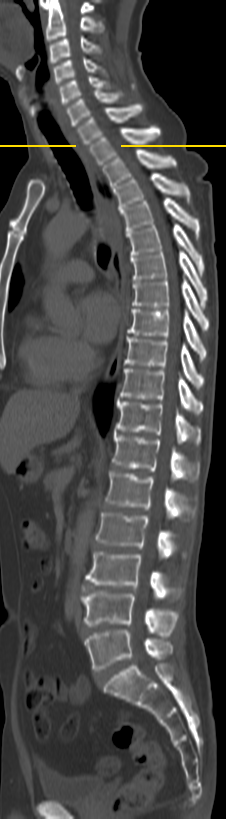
The yellow line on this side view shows where the following axial slice lies.
The line runs through the body of T1.
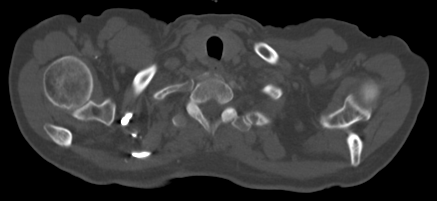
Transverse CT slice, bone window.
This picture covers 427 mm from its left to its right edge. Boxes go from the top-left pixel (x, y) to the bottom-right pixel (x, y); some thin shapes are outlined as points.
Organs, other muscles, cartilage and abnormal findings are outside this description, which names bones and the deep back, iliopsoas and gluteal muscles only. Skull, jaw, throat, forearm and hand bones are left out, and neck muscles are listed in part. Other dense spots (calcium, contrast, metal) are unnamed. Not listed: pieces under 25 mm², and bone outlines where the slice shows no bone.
Part of C7: (199, 72) to (208, 77). T1 at (185, 80) to (232, 134). Part of T2: (222, 107) to (251, 131) and (173, 115) to (184, 125). Left rib 1 at (261, 84) to (281, 99). Left rib 2: (245, 112) to (268, 125). Right rib 1: (154, 81) to (192, 99). The left clavicle is at (253, 42) to (278, 64). Right clavicle: (131, 64) to (156, 98). Left humerus: (353, 80) to (380, 106). The right humerus is at (43, 56) to (93, 112). Left scapula at (320, 93) to (373, 166). Right scapula at (69, 98) to (115, 125) and (45, 124) to (72, 147). Left paraspinal muscles at (216, 126) to (251, 154). Right paraspinal muscles at (175, 121) to (204, 150).